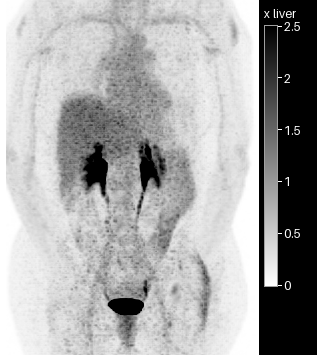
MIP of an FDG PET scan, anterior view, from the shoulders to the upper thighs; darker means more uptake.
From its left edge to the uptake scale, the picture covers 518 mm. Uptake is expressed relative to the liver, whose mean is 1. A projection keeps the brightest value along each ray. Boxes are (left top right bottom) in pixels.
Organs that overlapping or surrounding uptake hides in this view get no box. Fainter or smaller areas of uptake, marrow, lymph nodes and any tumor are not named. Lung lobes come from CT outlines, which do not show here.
| Structure | Location | Uptake |
|---|---|---|
| heart | (104 63 172 113) | peak uptake 1.7 times the liver's mean |
| liver | (55 87 147 192) | projected value about 1.3 x the liver's mean |
| left kidney | (133 133 169 190) | peak above 2.5 times the liver's mean, the top of the scale |
| right kidney | (76 130 110 192) | peak above 2.5 times the liver's mean, the top of the scale |
| urinary bladder | (107 291 144 316) | peak above 2.5 times the liver's mean, the top of the scale |